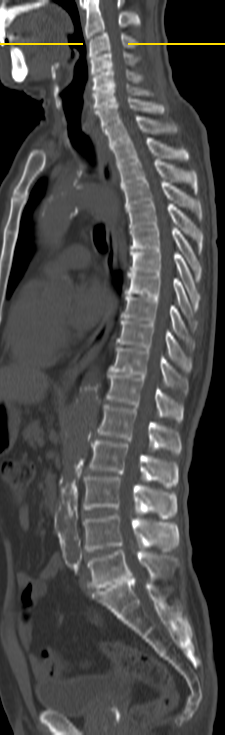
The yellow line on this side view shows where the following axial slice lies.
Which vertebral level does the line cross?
The line runs through the body of C3.
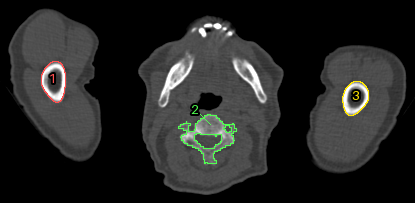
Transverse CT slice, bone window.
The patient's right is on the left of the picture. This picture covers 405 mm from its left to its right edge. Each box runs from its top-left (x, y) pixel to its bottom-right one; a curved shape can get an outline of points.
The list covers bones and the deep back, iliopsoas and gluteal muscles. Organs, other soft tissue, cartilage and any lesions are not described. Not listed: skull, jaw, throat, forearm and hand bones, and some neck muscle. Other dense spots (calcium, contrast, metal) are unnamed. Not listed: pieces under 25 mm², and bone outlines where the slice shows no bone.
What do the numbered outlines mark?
1: right humerus
2: C3 vertebra
3: left humerus